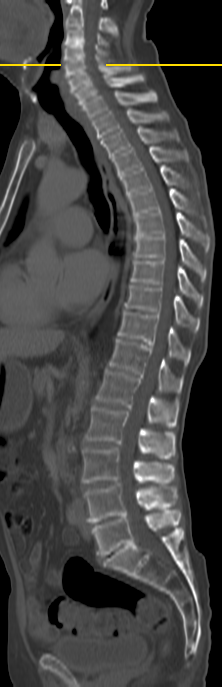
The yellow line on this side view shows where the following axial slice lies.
The line crosses the C5 vertebral body.
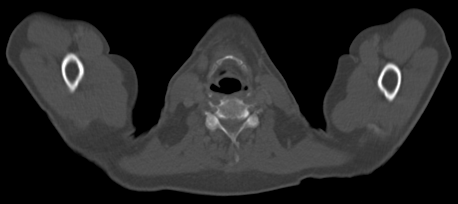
CT, axial slice, bone window.
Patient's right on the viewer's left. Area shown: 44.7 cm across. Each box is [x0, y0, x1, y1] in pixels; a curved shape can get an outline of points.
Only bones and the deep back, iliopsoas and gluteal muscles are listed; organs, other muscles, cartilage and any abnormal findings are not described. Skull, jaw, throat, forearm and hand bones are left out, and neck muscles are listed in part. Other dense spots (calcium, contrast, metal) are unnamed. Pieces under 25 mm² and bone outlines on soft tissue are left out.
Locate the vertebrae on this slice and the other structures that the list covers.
Anatomy:
C5 vertebra: [208, 98, 262, 118] and [206, 121, 257, 145]
Part of C6: [206, 113, 219, 123] and [247, 115, 257, 121]
Left humerus: [377, 62, 400, 102]
Right humerus: [61, 52, 83, 93]
Left scapula: [369, 126, 379, 133]